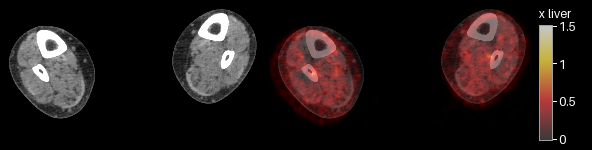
[18F]FDG PET/CT, axial slice; CT on the left, PET fused with CT on the right.
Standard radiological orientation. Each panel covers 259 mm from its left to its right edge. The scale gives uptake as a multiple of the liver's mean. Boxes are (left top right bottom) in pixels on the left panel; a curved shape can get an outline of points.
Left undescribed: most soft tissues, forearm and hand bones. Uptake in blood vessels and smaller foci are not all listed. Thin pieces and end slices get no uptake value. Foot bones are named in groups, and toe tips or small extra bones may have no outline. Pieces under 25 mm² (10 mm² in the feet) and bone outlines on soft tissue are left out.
The slice passes through the lower legs.
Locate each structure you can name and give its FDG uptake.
Outlined structures:
Left fibula: (220 50 233 68)
Right fibula: (33 64 48 81)
Left tibia: (198 13 228 41); mean uptake 0.1 times the liver's
Right tibia: (36 30 66 58); mean uptake 0.1 times the liver's